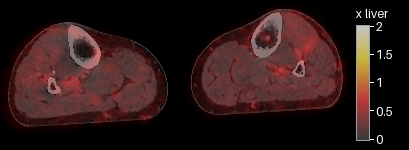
FDG PET/CT, axial view; PET fused with CT.
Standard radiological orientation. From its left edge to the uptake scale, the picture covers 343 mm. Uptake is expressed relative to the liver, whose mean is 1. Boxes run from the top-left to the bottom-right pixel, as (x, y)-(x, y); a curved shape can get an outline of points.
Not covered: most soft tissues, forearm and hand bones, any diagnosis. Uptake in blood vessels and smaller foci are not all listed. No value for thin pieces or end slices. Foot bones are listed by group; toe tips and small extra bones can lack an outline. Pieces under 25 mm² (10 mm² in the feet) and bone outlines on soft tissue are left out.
Lower legs.
| Structure | Location | Uptake |
|---|---|---|
| left fibula | (293, 60)-(305, 76) | - |
| right fibula | (48, 77)-(59, 93) | - |
| left tibia | (252, 11)-(282, 58) | mean uptake 0.2 times the liver's |
| right tibia | (66, 25)-(100, 68) | mean uptake 0.2 times the liver's |